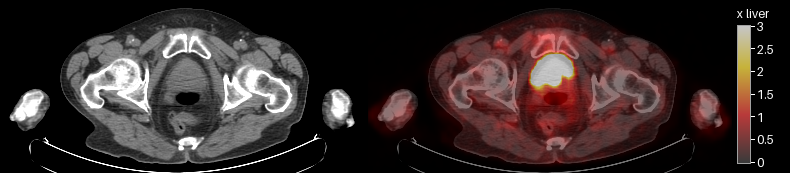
[18F]FDG PET/CT, axial slice; CT on the left, PET fused with CT on the right.
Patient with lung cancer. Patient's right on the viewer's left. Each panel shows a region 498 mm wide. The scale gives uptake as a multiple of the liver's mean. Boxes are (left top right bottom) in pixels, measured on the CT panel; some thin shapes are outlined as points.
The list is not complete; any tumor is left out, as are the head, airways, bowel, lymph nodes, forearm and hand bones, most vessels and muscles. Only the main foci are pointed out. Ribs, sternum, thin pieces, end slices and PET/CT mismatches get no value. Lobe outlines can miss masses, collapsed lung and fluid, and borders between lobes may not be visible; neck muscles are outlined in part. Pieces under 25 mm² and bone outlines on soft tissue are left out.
Pelvis.
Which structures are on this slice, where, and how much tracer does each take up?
| Structure | Location | Uptake |
|---|---|---|
| left femoral artery | (241 42 246 47) | - |
| right femoral artery | (127 35 133 42) | - |
| left femoral vein | (234 42 238 47) | - |
| right femoral vein | (134 39 139 44) | - |
| left gluteus maximus | (200 115 275 155) | mean uptake 0.3 times the liver's |
| right gluteus maximus | (94 109 170 157) | mean uptake 0.4 times the liver's |
| left iliopsoas | (246 50 271 70) | mean uptake 0.2 times the liver's |
| right iliopsoas | (103 41 124 56) | mean uptake 0.3 times the liver's |
| left hip bone around the acetabulum | (222 75 250 110) | mean uptake 0.2 times the liver's |
| left pubic bone | (189 35 210 58) | mean uptake 0.7 times the liver's |
| right hip bone around the acetabulum | (118 68 148 110) | mean uptake 0.3 times the liver's |
| right pubic bone | (163 33 186 57) | mean uptake 0.9 times the liver's |
| sacrum | (175 138 202 149) | - |
| left femur | (234 65 291 112) | mean uptake 0.2 times the liver's |
| right femur | (81 58 140 107) | mean uptake 0.3 times the liver's |
There is increased uptake at (162 53 205 88) (peak above 3 times the liver's mean, the top of the scale).